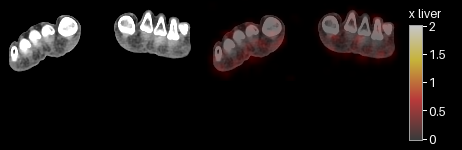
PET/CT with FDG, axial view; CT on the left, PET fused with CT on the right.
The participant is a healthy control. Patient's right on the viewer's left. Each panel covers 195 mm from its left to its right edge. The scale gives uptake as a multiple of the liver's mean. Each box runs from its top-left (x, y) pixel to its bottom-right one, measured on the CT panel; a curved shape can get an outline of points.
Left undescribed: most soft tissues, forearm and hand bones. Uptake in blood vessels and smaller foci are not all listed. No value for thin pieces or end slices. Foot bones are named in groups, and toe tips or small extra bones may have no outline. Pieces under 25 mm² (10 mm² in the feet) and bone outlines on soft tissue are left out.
The slice passes through the ankles or feet.
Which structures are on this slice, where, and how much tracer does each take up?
Left metatarsal and toe bones: (141, 13) to (178, 40) and (118, 16) to (134, 34) and (179, 25) to (186, 34). Right metatarsal and toe bones: (19, 25) to (53, 52) and (58, 17) to (77, 36) and (11, 47) to (17, 58).